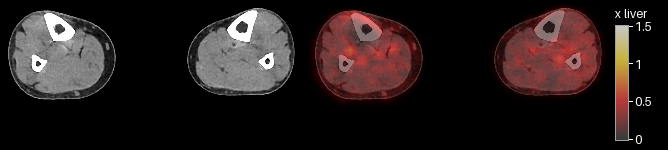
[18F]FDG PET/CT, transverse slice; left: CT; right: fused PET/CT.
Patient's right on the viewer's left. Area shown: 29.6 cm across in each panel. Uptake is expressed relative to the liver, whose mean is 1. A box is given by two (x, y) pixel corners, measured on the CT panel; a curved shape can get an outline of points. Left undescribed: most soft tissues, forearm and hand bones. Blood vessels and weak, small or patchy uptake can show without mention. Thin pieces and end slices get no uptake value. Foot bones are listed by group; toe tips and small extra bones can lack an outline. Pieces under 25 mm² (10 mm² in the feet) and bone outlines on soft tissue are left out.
The slice passes through the lower legs.
On this slice:
- Left fibula: (259, 52)-(273, 69)
- Right fibula: (30, 55)-(46, 71)
- Left tibia: (228, 9)-(257, 41); mean uptake 0.1 times the liver's
- Right tibia: (44, 12)-(74, 40); mean uptake 0.2 times the liver's